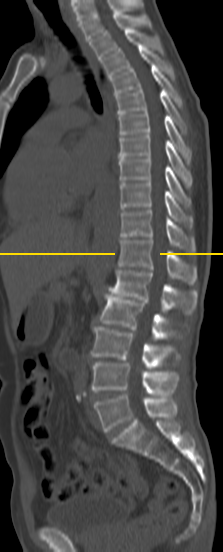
The yellow line on this side view shows where the following axial slice lies.
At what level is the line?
The line runs through the body of T12.
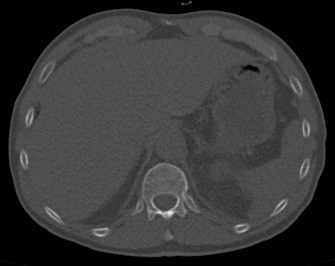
CT, axial slice, bone window.
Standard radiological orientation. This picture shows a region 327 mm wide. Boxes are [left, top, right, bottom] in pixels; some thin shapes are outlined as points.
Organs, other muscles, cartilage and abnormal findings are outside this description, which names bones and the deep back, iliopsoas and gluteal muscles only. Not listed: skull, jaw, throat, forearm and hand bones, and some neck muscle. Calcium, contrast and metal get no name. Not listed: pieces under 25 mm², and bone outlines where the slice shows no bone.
[{"structure": "T12 vertebra", "location": "[142, 163, 187, 219]"}, {"structure": "left 7th rib", "location": "[290, 77, 301, 94]"}, {"structure": "left 8th rib", "location": "[302, 118, 309, 136]"}, {"structure": "left 9th rib", "location": "[301, 158, 309, 177]"}, {"structure": "left 10th rib", "location": "[271, 198, 287, 216]"}, {"structure": "left 11th rib", "location": "[234, 224, 249, 233]"}, {"structure": "left 12th rib", "location": "[186, 196, 200, 213]"}, {"structure": "right 7th rib", "location": "[39, 61, 55, 82]"}, {"structure": "right 8th rib", "location": "[25, 107, 33, 125]"}, {"structure": "right 9th rib", "location": "[20, 149, 27, 168]"}, {"structure": "right 10th rib", "location": "[45, 206, 63, 222]"}, {"structure": "right 11th rib", "location": "[91, 227, 107, 236]"}, {"structure": "right 12th rib", "location": "[135, 201, 143, 212]"}, {"structure": "left deep back muscles", "location": "[173, 215, 230, 242]"}, {"structure": "right deep back muscles", "location": "[111, 217, 163, 243]"}]